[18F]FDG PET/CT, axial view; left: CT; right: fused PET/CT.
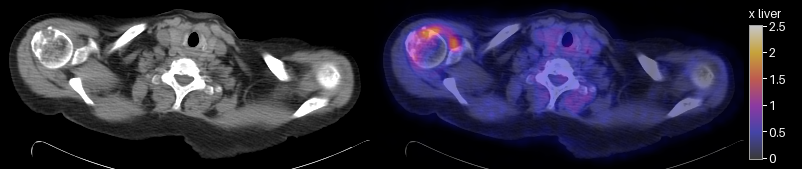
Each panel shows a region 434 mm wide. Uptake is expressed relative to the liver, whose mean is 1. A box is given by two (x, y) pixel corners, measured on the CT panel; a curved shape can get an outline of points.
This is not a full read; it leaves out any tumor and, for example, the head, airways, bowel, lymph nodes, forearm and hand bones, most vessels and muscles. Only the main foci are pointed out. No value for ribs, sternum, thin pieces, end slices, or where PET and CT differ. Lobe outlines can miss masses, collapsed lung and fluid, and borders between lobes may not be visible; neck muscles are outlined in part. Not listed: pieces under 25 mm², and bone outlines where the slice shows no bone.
Lower neck and top of the chest.
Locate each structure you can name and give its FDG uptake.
Anatomy and uptake:
Left thyroid lobe: (209, 39)-(213, 49)
Right thyroid lobe: (171, 33)-(179, 49)
Left deep back muscles: (184, 92)-(209, 113); mean uptake 0.7 times the liver's
Right deep back muscles: (153, 84)-(173, 105); mean uptake 0.5 times the liver's
Left clavicle: (266, 56)-(292, 80)
Right clavicle: outline (136, 26) (142, 26) (142, 29) (119, 48) (111, 50) (111, 47) (117, 40) (129, 29)
Left humerus: (317, 66)-(339, 88)
Right humerus: (31, 28)-(73, 68); mean uptake 0.8 times the liver's
Left scapula: (295, 87)-(332, 115)
Right scapula: (71, 43)-(98, 63) and (68, 78)-(90, 102)
Vertebrae (parts of three levels): (177, 59)-(194, 66) and outline (173, 62) (182, 68) (196, 67) (203, 70) (209, 78) (202, 88) (187, 92) (179, 102) (178, 109) (173, 108) (176, 101) (174, 88) (163, 81) (163, 73) (156, 70) and (152, 75)-(159, 83) and (203, 85)-(212, 93)
Focal uptake in the right arm or shoulder, at (56, 27)-(65, 32): peak uptake 1.7 times the liver's mean. There is a focus of increased uptake at the level of the lower neck, 12 cm right of the midline, next to the right scapula and the right humerus (peak uptake 1.7 times the liver's mean), at (76, 38)-(82, 48).